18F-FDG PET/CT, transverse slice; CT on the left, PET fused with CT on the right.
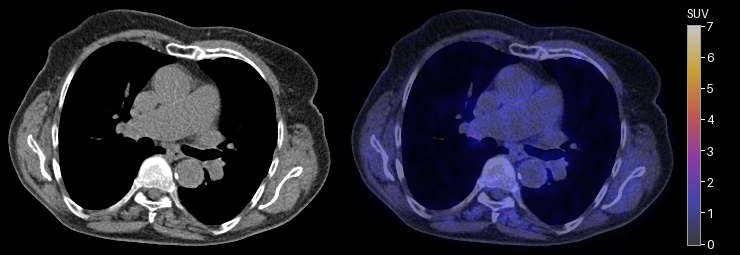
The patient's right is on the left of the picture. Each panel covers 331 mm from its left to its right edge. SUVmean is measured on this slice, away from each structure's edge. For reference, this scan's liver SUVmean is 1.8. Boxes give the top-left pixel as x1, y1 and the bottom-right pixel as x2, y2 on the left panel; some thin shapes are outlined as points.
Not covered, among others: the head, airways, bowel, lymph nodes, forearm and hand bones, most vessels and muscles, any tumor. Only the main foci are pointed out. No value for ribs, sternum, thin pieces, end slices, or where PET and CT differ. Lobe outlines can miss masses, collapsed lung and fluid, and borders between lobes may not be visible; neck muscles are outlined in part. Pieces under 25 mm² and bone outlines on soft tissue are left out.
The slice passes through the chest.
| Structure | Location | Uptake |
|---|---|---|
| left lower lobe | x1=179 y1=173 x2=248 y2=224 | SUVmean 0.5, well below the liver |
| right lower lobe | x1=62 y1=145 x2=164 y2=208 | SUVmean 0.4, well below the liver |
| left upper lobe | x1=200 y1=58 x2=276 y2=198 | SUVmean 0.4, well below the liver |
| right upper lobe | x1=59 y1=42 x2=173 y2=174 | SUVmean 0.4, well below the liver |
| aorta | x1=154 y1=65 x2=188 y2=101 and x1=174 y1=159 x2=204 y2=188 | SUVmean 0.9, below the liver |
| pulmonary artery | x1=133 y1=85 x2=216 y2=138 and x1=213 y1=164 x2=222 y2=178 | SUVmean 1.0, below the liver |
| left deep back muscles | x1=157 y1=210 x2=185 y2=229 | SUVmean 1.3 |
| right deep back muscles | x1=120 y1=205 x2=145 y2=220 | SUVmean 1.1 |
| left scapula | x1=260 y1=167 x2=301 y2=207 | - |
| right scapula | x1=27 y1=136 x2=49 y2=178 | - |
| sternum | x1=166 y1=43 x2=199 y2=57 | - |
| vertebrae (parts of two levels) | x1=139 y1=158 x2=173 y2=191 and x1=134 y1=196 x2=170 y2=211 and x1=149 y1=212 x2=155 y2=221 | - |
| right ribs | x1=59 y1=70 x2=73 y2=107 and x1=52 y1=125 x2=58 y2=147 and x1=54 y1=159 x2=61 y2=180 and x1=112 y1=181 x2=138 y2=209 and x1=65 y1=198 x2=87 y2=217 | - |
| left ribs | x1=230 y1=51 x2=265 y2=80 and x1=277 y1=122 x2=282 y2=147 and x1=268 y1=159 x2=276 y2=177 and x1=251 y1=185 x2=262 y2=208 and x1=170 y1=187 x2=181 y2=208 and x1=213 y1=219 x2=238 y2=234 | - |